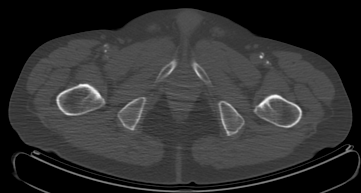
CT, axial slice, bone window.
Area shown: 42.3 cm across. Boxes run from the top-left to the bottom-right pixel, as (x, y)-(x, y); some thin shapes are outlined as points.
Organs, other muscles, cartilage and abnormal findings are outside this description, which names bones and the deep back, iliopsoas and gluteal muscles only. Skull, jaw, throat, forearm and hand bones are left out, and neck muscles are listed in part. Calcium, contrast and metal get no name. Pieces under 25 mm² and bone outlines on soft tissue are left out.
Pelvis.
| Structure | Location |
|---|---|
| left ischium | (218, 100)-(243, 135) |
| left pubic bone | (191, 59)-(210, 86) |
| right ischium | (117, 97)-(145, 130) |
| right pubic bone | (155, 59)-(176, 82) |
| left femur | (254, 94)-(302, 127) |
| right femur | (56, 83)-(104, 115) |
| left gluteus maximus | (194, 134)-(300, 166) |
| right gluteus maximus | (51, 120)-(161, 164) |
| left iliopsoas | (266, 71)-(285, 91) |
| right iliopsoas | (78, 63)-(98, 82) |